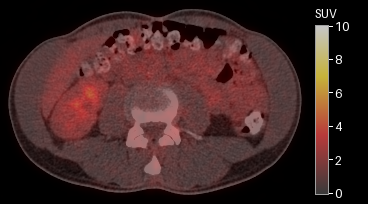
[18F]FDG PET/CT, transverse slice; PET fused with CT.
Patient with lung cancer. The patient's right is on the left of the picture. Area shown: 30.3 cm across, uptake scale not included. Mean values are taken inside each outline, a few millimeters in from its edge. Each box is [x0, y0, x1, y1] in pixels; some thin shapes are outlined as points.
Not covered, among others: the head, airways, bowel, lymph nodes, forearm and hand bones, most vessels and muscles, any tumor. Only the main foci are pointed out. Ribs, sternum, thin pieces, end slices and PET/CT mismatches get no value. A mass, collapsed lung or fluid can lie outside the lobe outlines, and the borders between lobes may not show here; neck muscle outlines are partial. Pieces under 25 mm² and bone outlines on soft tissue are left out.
Abdominal level.
Right kidney [52, 88, 96, 135]: mean SUV 2.6, above the liver. The liver is at outline 106,33 105,39 77,65 73,79 53,107 44,108 38,86 46,60 75,42, mean SUV 1.8. Aorta at [149, 65, 165, 78]. IVC at [126, 69, 143, 81]. Left paraspinal muscles [161, 140, 225, 185]: mean SUV 0.7. Right paraspinal muscles [84, 145, 145, 185]: mean SUV 0.7. Left psoas muscle [180, 86, 208, 130]: mean SUV 1.0. Right psoas muscle, [100, 85, 125, 130], mean SUV 1.1. Vertebrae (parts of two levels): outline 167,92 174,93 177,98 171,124 178,128 180,141 176,143 171,135 165,134 167,124 164,121 142,121 138,124 140,134 132,138 131,146 127,146 127,133 135,124 133,108 166,108 169,104 and [188, 131, 200, 138] and [133, 136, 146, 146] and [159, 136, 172, 144] and [144, 158, 160, 173].
Increased uptake in or close to the right kidney lies at [86, 88, 93, 97]; SUV up to 4.5 here.